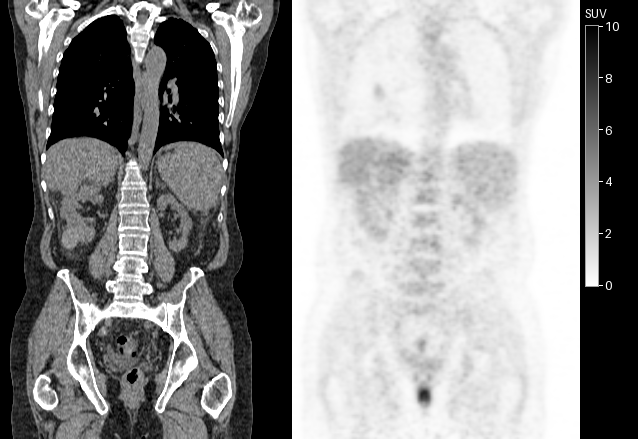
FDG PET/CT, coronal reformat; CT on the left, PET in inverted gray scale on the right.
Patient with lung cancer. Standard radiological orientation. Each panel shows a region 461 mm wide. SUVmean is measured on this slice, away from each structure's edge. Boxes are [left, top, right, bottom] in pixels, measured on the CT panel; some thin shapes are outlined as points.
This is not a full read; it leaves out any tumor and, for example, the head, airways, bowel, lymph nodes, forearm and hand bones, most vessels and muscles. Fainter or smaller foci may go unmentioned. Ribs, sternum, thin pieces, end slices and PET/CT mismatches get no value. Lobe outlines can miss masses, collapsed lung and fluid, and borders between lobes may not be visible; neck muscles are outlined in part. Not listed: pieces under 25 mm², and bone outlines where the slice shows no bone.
The plane lies in the back part of the trunk.
[{"structure": "left adrenal gland", "location": "[156, 178, 163, 188]"}, {"structure": "right adrenal gland", "location": "[101, 174, 113, 187]"}, {"structure": "left kidney", "location": "outline 162,193 172,195 188,212 188,217 192,221 183,249 172,250 168,247 170,240 177,240 182,235 182,227 180,216 173,205 167,203 164,209 158,209 156,199", "uptake": "SUVmean 2.2, below the liver"}, {"structure": "right kidney", "location": "[60, 186, 103, 241]", "uptake": "SUVmean 2.2, below the liver"}, {"structure": "liver", "location": "[46, 139, 117, 194] and [92, 184, 96, 188]", "uptake": "SUVmean 2.8"}, {"structure": "left lower lobe", "location": "[154, 71, 222, 155]", "uptake": "SUVmean 0.4, well below the liver"}, {"structure": "right lower lobe", "location": "[46, 60, 134, 153]", "uptake": "SUVmean 0.5, well below the liver"}, {"structure": "left upper lobe", "location": "[154, 19, 217, 95]", "uptake": "SUVmean 0.5, well below the liver"}, {"structure": "right upper lobe", "location": "[57, 15, 129, 85]", "uptake": "SUVmean 0.6, well below the liver"}, {"structure": "spleen", "location": "[157, 141, 220, 209]", "uptake": "SUVmean 2.3, below the liver"}, {"structure": "aorta", "location": "[137, 47, 166, 168]", "uptake": "SUVmean 1.7, below the liver"}, {"structure": "pulmonary artery", "location": "[170, 83, 178, 100]"}, {"structure": "left deep back muscles", "location": "[153, 0, 159, 3]"}, {"structure": "right deep back muscles", "location": "[123, 0, 134, 5]"}, {"structure": "right gluteus maximus", "location": "[29, 341, 34, 359]"}, {"structure": "left gluteus medius", "location": "[189, 280, 230, 369]", "uptake": "SUVmean 0.9"}, {"structure": "right gluteus medius", "location": "[32, 278, 69, 376]", "uptake": "SUVmean 0.9"}, {"structure": "left gluteus minimus", "location": "outline 186,315 188,315 195,335 210,362 210,369 203,367 200,358 196,354 196,349 186,331", "uptake": "SUVmean 1.1"}, {"structure": "right gluteus minimus", "location": "outline 71,321 72,337 64,353 62,367 58,370 52,370 53,366 63,354 68,342 66,332"}, {"structure": "left psoas", "location": "[149, 210, 171, 279]", "uptake": "SUVmean 1.1"}, {"structure": "left iliopsoas", "location": "[166, 280, 183, 299]"}, {"structure": "right psoas", "location": "[90, 208, 115, 275]", "uptake": "SUVmean 1.1"}, {"structure": "right iliacus", "location": "[71, 276, 89, 299]", "uptake": "SUVmean 0.9"}, {"structure": "left ilium, acetabulum and ischium", "location": "outline 191,266 200,268 202,275 195,281 195,284 184,291 181,320 183,321 186,339 194,349 197,361 193,369 189,370 181,381 181,384 170,394 162,412 157,412 156,401 166,384 174,346 172,336 165,329 167,302 176,304 179,301 182,289 190,279 191,272 189,268", "uptake": "SUVmean 1.3"}, {"structure": "right ilium, acetabulum and ischium", "location": "outline 62,268 67,270 77,299 80,302 87,302 89,306 89,316 87,317 89,319 89,333 84,340 84,346 89,358 89,365 92,368 92,374 94,375 94,384 106,405 104,414 97,412 95,405 88,399 79,381 74,378 68,369 67,356 74,340 76,308 74,307 70,289 58,275 59,270", "uptake": "SUVmean 1.2"}, {"structure": "sacrum", "location": "[88, 300, 166, 327]", "uptake": "SUVmean 2.1"}, {"structure": "left clavicle", "location": "[206, 2, 217, 12]"}, {"structure": "right clavicle", "location": "[63, 0, 78, 8]", "uptake": "SUVmean 0.9"}, {"structure": "left femur", "location": "[201, 373, 231, 417]", "uptake": "SUVmean 0.6"}, {"structure": "right femur", "location": "[33, 375, 56, 408]", "uptake": "SUVmean 0.5"}, {"structure": "left humerus", "location": "[235, 0, 261, 27]", "uptake": "SUVmean 0.5"}, {"structure": "right humerus", "location": "[26, 0, 48, 20]", "uptake": "SUVmean 0.5"}, {"structure": "left scapula", "location": "outline 217,8 226,15 234,15 244,28 244,33 241,36 238,93 229,125 226,125 225,122 231,98 231,45 225,28 218,25 212,18 212,13", "uptake": "SUVmean 1.1"}, {"structure": "right scapula", "location": "[38, 8, 73, 59] and [38, 90, 42, 108]", "uptake": "SUVmean 1.1"}, {"structure": "vertebrae (parts of 12 levels)", "location": "[164, 0, 170, 7] and [130, 2, 159, 12] and [117, 6, 136, 22] and outline 149,13 158,14 153,17 153,22 150,24 150,29 148,31 146,29 139,29 138,27 134,27 135,24 143,26 149,18 and [130, 28, 148, 46] and [133, 45, 145, 59] and [135, 58, 141, 61] and [127, 158, 136, 164] and [121, 167, 144, 183] and [118, 188, 148, 205] and [118, 210, 148, 230] and [119, 235, 147, 254] and [113, 257, 147, 277] and [106, 280, 152, 299]", "uptake": "SUVmean 2.5"}, {"structure": "right ribs", "location": "outline 107,8 115,8 118,12 117,14 113,12 112,14 98,16 78,31 77,28 80,24 87,21 90,17 99,15 and [126, 26, 130, 33] and [64, 38, 70, 44] and [57, 53, 61, 61] and [53, 69, 58, 78] and [51, 88, 55, 97] and [48, 105, 52, 115] and [46, 128, 49, 138] and [41, 154, 45, 162] and [41, 180, 45, 190] and [48, 208, 52, 217]"}, {"structure": "left ribs", "location": "[156, 15, 163, 20] and [198, 30, 206, 37] and [151, 30, 152, 37] and [210, 41, 216, 53] and [217, 64, 220, 72] and [217, 81, 222, 89] and [218, 98, 222, 106] and [218, 113, 222, 123] and [219, 133, 222, 142] and [223, 158, 226, 168] and [221, 186, 224, 194] and [218, 212, 221, 220]"}]
Further areas of uptake in the abdomen or pelvis: [126, 386, 138, 402]; peak SUV 8.5 in this picture.